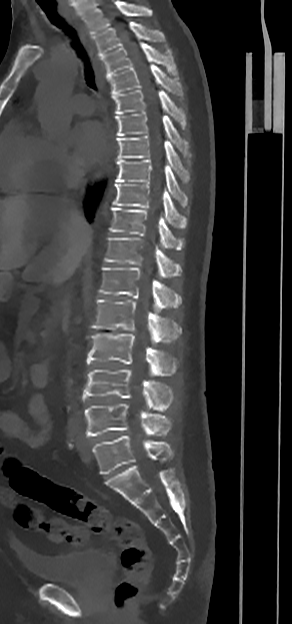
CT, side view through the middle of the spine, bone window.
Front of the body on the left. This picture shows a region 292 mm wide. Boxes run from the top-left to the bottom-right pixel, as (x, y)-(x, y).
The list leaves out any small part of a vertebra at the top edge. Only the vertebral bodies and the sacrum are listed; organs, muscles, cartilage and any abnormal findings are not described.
The C7 vertebra is at (75, 0)-(89, 11) (only partly shown). The T1 vertebra is at (85, 8)-(106, 30). T2: (96, 27)-(119, 49). T3: (105, 48)-(130, 71). The T4 vertebra is at (111, 69)-(139, 91). T5: (115, 90)-(144, 111). T6 at (118, 112)-(146, 133). T7: (120, 136)-(149, 155). The T8 vertebra is at (120, 160)-(150, 179). The T9 vertebra is at (117, 182)-(149, 203). The T10 vertebra is at (111, 206)-(146, 233). T11 at (106, 236)-(142, 263). T12 at (101, 266)-(139, 294). L1 at (95, 300)-(134, 329). L2 at (89, 332)-(133, 361). L3: (84, 368)-(130, 395). L4 at (86, 404)-(127, 435). L5: (94, 436)-(133, 471). Sacrum and coccyx: (105, 466)-(189, 609).